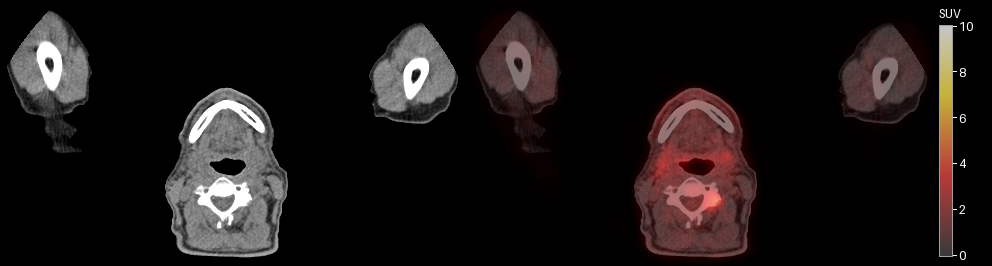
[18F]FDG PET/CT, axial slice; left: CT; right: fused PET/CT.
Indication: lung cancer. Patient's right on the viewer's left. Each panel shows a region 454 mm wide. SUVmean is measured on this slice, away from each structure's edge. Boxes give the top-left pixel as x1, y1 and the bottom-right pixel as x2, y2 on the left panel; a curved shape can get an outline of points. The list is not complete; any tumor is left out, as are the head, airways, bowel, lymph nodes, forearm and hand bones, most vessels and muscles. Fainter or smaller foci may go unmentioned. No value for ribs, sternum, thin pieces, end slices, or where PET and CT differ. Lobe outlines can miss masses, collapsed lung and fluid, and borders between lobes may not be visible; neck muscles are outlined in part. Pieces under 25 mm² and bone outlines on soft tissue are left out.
Level of the middle cervical spine.
Outlined structures:
Left humerus: x1=403 y1=57 x2=428 y2=99; SUVmean about 0.5
Right humerus: x1=37 y1=41 x2=61 y2=90; SUVmean about 0.6
Cervical vertebra: outline 218,178 227,178 237,190 242,189 238,184 245,183 250,195 244,205 238,205 230,213 230,223 223,220 219,228 220,216 210,206 198,203 200,195 195,192 202,186 202,191 207,193; SUVmean about 2.2
Focal uptake at the level of the middle of the neck, left of the midline, next to the spine, at x1=235 y1=196 x2=253 y2=210: peak SUV 4.4 in this picture. There is a focus of increased uptake at the level of the middle of the neck, left of the midline, in front of the spine (peak SUV 3.6 in this picture), at x1=248 y1=152 x2=262 y2=163. A focus of increased uptake lies at the level of the middle of the neck, right of the midline, in front of the spine, at x1=188 y1=153 x2=220 y2=175; peak SUV 3.6 in this picture. A focus of increased uptake lies at the level of the middle of the neck, left of the midline, in front of the spine, at x1=237 y1=155 x2=245 y2=160; peak SUV 3.0 in this picture. At the edge of a vertebra, degenerative change or muscle can take up FDG; infection, inflammation or a tumor can look the same.